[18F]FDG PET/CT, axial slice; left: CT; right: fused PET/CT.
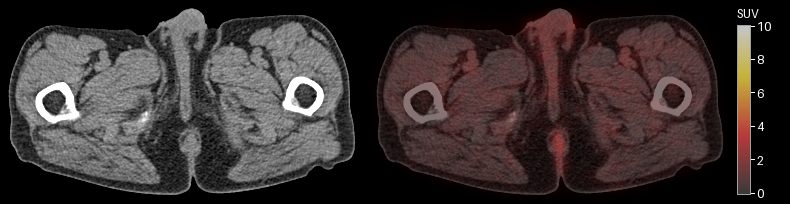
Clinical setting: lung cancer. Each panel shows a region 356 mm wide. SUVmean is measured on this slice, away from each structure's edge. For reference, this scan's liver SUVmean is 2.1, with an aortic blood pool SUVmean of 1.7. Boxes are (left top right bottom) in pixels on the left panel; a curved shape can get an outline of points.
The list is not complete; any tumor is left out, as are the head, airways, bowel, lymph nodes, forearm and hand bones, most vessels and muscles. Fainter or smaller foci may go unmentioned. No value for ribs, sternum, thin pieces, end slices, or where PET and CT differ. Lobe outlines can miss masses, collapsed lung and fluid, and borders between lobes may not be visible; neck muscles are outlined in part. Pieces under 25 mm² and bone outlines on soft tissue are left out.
Upper thighs.
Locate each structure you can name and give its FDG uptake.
Left gluteus maximus (234 123 332 179): mean SUV 0.6. Right gluteus maximus, (37 132 155 181), mean SUV 0.6. Right ischium: (142 112 147 121). The left femur is at (282 76 323 115), mean SUV 0.6. The right femur is at (35 82 81 122), mean SUV 0.6.